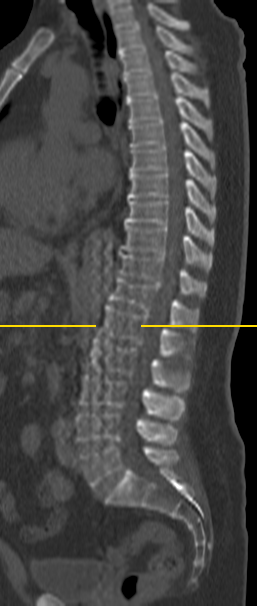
The yellow line on this side view shows where the following axial slice lies.
The line runs through the body of L1.
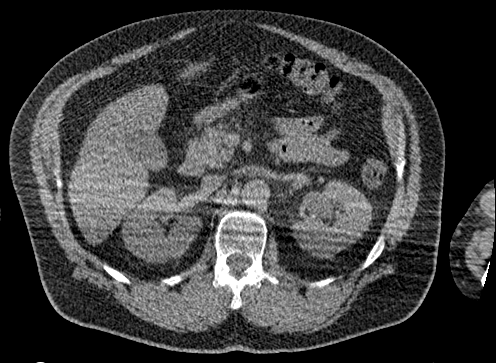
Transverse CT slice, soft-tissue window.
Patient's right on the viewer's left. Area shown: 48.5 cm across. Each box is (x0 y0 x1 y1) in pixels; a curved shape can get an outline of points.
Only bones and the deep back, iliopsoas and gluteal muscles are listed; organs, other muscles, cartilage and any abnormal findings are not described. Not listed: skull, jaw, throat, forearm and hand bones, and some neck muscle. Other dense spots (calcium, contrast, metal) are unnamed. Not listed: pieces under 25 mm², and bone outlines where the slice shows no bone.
Anatomy:
- Part of T12: outline 224,275 229,275 236,282 247,275 251,277 252,284 247,282 238,291 241,300 238,307 232,307 235,291 231,285 222,284
- L1 vertebra: (213 211 277 287)
- Left 10th rib: (398 160 403 176)
- Left 11th rib: (364 237 383 267)
- Left 12th rib: (313 278 334 285)
- Right 11th rib: (104 265 127 282)
- Right 12th rib: (162 277 180 284)
- Left deep back muscles: (245 283 332 330)
- Right deep back muscles: (139 278 227 327)
- Right psoas: (204 243 211 256)